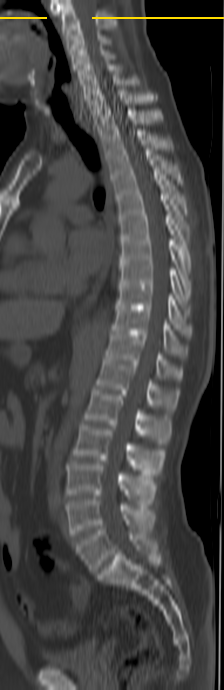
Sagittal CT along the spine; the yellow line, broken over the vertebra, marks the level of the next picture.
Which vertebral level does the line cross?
Level: C2.
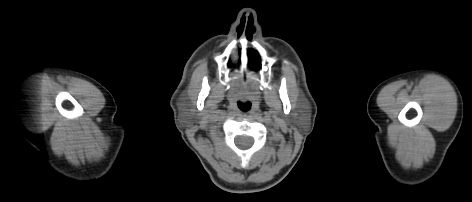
Axial CT, soft-tissue window.
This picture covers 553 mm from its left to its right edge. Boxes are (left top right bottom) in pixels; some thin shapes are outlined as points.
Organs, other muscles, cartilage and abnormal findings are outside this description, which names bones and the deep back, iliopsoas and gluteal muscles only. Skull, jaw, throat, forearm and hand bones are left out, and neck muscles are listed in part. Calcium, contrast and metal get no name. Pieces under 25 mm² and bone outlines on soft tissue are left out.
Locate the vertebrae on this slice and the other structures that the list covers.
On this slice:
C2: (224 121 265 166)
Left humerus: (399 101 421 126)
Right humerus: (56 92 82 118)